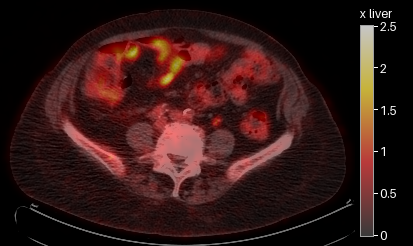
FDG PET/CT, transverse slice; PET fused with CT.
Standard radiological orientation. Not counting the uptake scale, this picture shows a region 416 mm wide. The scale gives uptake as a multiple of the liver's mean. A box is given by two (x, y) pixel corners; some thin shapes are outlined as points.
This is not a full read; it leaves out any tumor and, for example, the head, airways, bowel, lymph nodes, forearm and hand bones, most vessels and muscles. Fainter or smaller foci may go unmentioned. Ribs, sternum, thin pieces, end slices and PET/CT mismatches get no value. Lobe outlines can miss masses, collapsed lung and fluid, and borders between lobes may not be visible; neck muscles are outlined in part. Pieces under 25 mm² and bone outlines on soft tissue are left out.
Level of the iliac crests.
On this slice:
- Left common iliac artery: (183, 109)-(194, 119)
- Right iliac artery: (151, 104)-(167, 118)
- Left common iliac vein: (170, 110)-(184, 122)
- Right common iliac vein: (154, 117)-(165, 128)
- Left paraspinal muscles: (182, 177)-(227, 204); about 0.3 x liver
- Right paraspinal muscles: (122, 169)-(170, 198); about 0.3 x liver
- Right gluteus medius: outline (75, 148) (87, 152) (102, 164) (104, 169) (99, 169) (82, 158) (74, 150)
- Left psoas muscle: (209, 130)-(233, 155); about 0.3 x liver
- Right psoas muscle: (127, 123)-(153, 151); about 0.4 x liver
- Left iliac bone: outline (284, 135) (292, 137) (287, 148) (236, 179) (229, 175) (228, 170) (233, 164) (259, 153); about 0.6 x liver
- Right iliac bone: outline (67, 123) (90, 142) (117, 157) (123, 167) (122, 171) (119, 174) (112, 173) (79, 146) (65, 131) (64, 126); about 0.7 x liver
- Vertebrae (parts of two levels): (139, 123)-(215, 173) and outline (166, 164) (170, 164) (177, 173) (188, 166) (194, 171) (193, 175) (180, 182) (177, 196) (172, 194) (175, 186) (173, 179) (167, 173) (160, 171); about 0.6 x liver